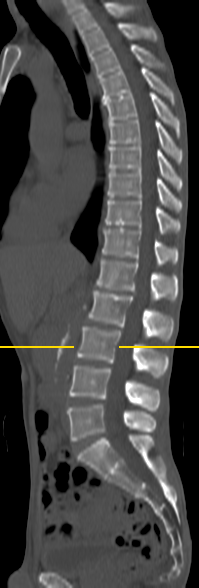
The yellow line on this side view shows where the following axial slice lies.
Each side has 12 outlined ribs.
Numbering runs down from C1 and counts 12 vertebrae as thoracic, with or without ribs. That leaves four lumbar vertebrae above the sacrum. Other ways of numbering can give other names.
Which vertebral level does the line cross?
The line runs through the body of L2.
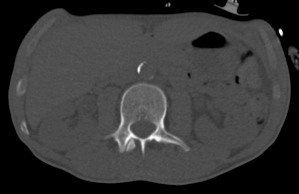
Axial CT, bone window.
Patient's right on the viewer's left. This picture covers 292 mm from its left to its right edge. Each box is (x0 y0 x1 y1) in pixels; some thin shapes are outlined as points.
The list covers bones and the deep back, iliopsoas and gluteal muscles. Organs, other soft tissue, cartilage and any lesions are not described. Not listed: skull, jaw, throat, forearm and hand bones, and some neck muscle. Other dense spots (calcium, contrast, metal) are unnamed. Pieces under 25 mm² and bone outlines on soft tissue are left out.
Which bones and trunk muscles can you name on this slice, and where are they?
| Structure | Location |
|---|---|
| part of L1 | (127 140 133 150) |
| L2 vertebra | (105 83 189 153) |
| right 10th rib | (17 81 24 94) |
| right 11th rib | (20 121 27 133) |
| left deep back muscles | (148 146 210 180) |
| right deep back muscles | (76 146 140 179) |
| left psoas | (170 89 190 133) |
| right psoas | (97 90 116 131) |